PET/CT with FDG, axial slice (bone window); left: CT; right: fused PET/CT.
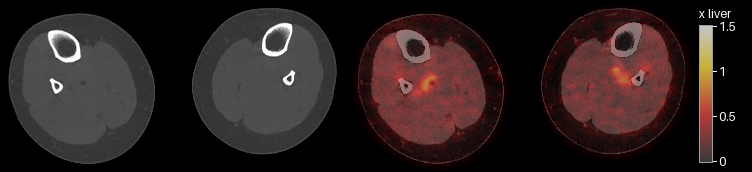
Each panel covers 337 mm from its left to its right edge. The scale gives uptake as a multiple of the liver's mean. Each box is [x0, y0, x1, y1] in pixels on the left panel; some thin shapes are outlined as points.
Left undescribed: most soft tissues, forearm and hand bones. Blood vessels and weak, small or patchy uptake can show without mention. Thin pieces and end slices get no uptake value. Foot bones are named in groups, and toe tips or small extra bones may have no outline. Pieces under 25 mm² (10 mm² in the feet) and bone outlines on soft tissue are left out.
The slice passes through the lower legs.
Structures:
Left fibula: [283, 69, 294, 85]
Right fibula: [50, 77, 62, 93]
Left tibia: [262, 21, 293, 57]; mean uptake 0.1 times the liver's
Right tibia: [46, 29, 81, 62]; mean uptake 0.1 times the liver's